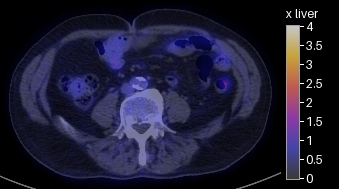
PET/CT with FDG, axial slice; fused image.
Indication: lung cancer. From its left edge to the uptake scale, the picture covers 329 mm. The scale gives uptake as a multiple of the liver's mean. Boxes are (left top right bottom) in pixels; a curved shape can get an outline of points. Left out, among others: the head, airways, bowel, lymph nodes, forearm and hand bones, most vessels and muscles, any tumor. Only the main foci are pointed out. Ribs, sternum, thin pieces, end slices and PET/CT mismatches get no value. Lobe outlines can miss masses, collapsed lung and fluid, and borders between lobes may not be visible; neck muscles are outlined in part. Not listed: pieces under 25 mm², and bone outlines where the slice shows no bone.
Abdominal level.
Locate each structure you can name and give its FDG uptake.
Outlined structures:
- Aorta: (137 78 144 87)
- Right common iliac artery: (131 79 136 85)
- Inferior vena cava: (121 83 134 94)
- Left deep back muscles: (149 137 196 172); mean uptake 0.3 times the liver's
- Right deep back muscles: (89 140 137 173); mean uptake 0.3 times the liver's
- Left psoas: (165 92 188 122); mean uptake 0.2 times the liver's
- Right psoas: (93 94 117 126); mean uptake 0.3 times the liver's
- Right ilium: (59 119 68 128)
- Vertebra: outline 135,94 156,101 161,108 162,123 175,132 165,130 162,135 150,134 144,141 143,164 139,162 139,143 133,136 124,133 121,137 114,135 107,138 121,123 122,102; mean uptake 0.6 times the liver's